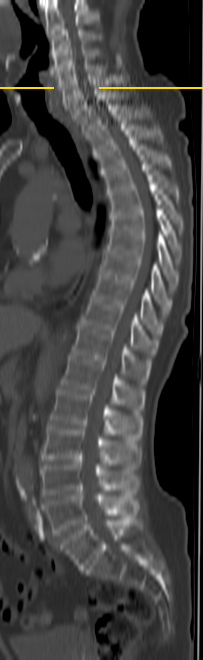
Sagittal CT along the spine; the yellow line, broken over the vertebra, marks the level of the next picture.
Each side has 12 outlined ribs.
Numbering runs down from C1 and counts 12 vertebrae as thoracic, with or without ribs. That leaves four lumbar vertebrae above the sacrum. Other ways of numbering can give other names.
The line crosses the C6 vertebral body.
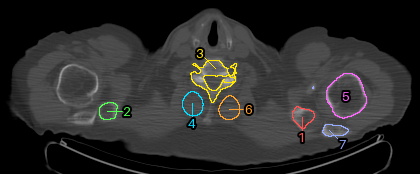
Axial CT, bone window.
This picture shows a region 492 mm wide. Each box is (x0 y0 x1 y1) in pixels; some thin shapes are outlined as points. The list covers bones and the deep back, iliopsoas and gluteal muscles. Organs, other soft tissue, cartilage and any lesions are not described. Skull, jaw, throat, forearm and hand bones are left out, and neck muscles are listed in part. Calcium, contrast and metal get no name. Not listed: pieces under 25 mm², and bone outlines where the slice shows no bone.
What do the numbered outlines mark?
1: left clavicle
2: right clavicle
3: C6 vertebra
4: right deep back muscles (part)
5: left humerus
6: left deep back muscles (part)
7: left scapula
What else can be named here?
Part of C7: (224 78 234 81)
Right humerus: (56 63 98 108)
Right scapula: (71 108 98 124)